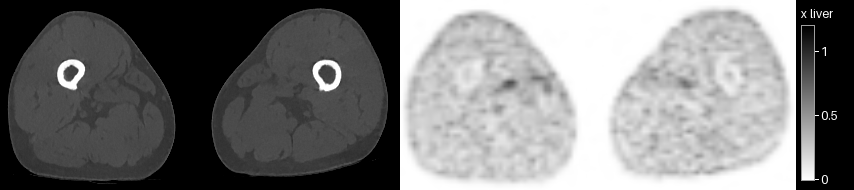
PET/CT with FDG, axial view (bone window); CT on the left, PET in inverted gray scale on the right.
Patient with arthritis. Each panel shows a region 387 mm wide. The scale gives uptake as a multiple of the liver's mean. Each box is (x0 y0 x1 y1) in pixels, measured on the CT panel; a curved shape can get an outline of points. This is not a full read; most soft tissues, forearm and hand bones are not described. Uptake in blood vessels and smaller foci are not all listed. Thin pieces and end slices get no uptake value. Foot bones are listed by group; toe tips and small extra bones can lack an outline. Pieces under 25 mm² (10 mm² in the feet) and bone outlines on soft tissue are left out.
Thighs.
Left femur, (313 59 342 91), mean uptake 0.1 times the liver's. Right femur, (56 57 84 90), mean uptake 0.2 times the liver's.